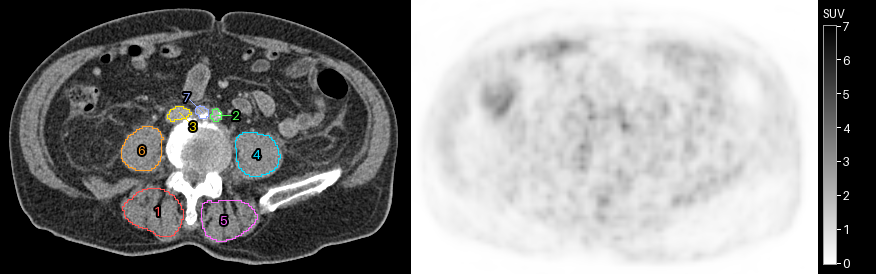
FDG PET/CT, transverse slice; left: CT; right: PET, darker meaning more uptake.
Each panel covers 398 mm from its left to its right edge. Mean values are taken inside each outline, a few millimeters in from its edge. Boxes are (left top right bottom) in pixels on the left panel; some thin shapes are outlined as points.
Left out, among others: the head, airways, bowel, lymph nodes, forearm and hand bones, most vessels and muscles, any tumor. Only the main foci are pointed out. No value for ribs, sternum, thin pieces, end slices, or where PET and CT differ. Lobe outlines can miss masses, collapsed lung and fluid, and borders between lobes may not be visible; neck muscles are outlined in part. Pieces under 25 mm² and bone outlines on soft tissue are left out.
Level of the iliac crests.
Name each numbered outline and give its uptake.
1: right deep back muscles, SUVmean 1.0
2: left common iliac artery
3: inferior vena cava
4: left psoas, SUVmean 1.1
5: left deep back muscles, SUVmean 1.0
6: right psoas, SUVmean 1.1
7: right common iliac artery
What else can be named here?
Left ilium: outline 335,168 341,169 340,176 320,191 298,194 276,205 274,210 264,211 259,205 262,195 269,189 301,182; SUVmean 1.4
Vertebrae (parts of two levels): outline 187,119 200,125 190,125 183,129 186,139 178,152 180,165 175,165 167,154 167,143 176,126 and (165 172 181 188) and (207 172 221 196) and outline 181,179 192,189 205,180 211,186 211,194 201,194 195,200 195,219 191,224 185,219 189,207 187,197 175,188; SUVmean 1.7